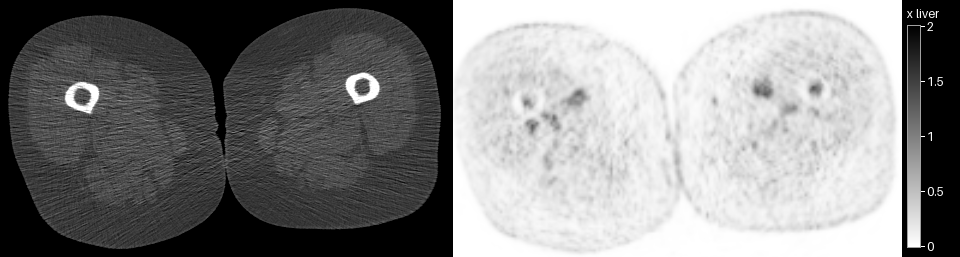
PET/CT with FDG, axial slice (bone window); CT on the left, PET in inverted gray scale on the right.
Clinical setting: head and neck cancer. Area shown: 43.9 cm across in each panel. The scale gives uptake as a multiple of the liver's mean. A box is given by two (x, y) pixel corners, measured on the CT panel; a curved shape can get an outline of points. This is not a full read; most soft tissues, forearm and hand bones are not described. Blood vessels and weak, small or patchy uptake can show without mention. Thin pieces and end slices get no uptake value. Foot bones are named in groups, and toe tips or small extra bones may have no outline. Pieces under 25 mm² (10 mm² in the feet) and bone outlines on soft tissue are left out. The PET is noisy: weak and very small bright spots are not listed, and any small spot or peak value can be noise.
Thigh level.
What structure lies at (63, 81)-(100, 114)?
Right femur, mean uptake 0.2 times the liver's.
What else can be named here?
Left femur: (344, 72)-(380, 104); mean uptake 0.4 times the liver's